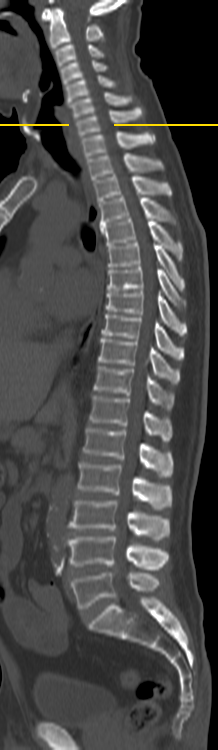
Sagittal CT along the spine; the yellow line, broken over the vertebra, marks the level of the next picture.
Level: C7.
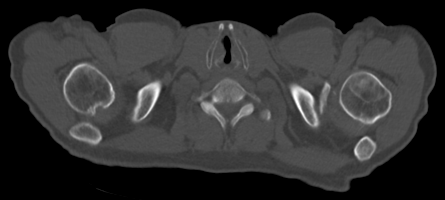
CT, axial slice, bone window.
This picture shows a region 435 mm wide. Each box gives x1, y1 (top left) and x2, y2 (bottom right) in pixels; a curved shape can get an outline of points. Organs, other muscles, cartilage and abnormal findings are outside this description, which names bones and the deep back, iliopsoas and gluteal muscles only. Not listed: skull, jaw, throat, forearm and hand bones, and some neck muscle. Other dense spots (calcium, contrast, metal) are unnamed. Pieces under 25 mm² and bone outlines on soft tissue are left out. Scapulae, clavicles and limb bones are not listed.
On this slice:
C7 vertebra: outline 226,78 236,81 244,91 260,100 257,102 246,94 236,102 214,102 216,110 228,120 223,128 213,114 201,108 199,100 192,99 192,95 199,97 and x1=230 y1=104 x2=253 y2=127
Part of T1: x1=261 y1=111 x2=269 y2=119
Left deep back muscles (part): x1=235 y1=118 x2=266 y2=148
Right deep back muscles (part): x1=189 y1=115 x2=220 y2=145